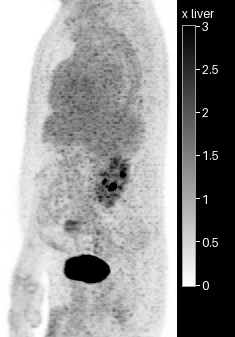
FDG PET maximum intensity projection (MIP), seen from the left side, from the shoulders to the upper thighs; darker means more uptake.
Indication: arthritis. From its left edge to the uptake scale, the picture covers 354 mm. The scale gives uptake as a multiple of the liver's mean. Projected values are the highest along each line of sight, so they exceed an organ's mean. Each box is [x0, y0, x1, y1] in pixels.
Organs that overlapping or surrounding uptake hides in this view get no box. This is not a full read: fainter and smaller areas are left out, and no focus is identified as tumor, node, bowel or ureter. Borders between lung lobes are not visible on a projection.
The liver is at [36, 86, 144, 164], projected value about 1.4 x the liver's mean. Urinary bladder, [62, 250, 110, 284], peak over 3 x liver, where the scale ends. Kidney region, [90, 143, 131, 206], peak over 3 x liver, where the scale ends.
Further increased uptake at [65, 220, 77, 225] (peak uptake 2.4 times the liver's mean) lies outside the named organs, though on this projection it may overlap them.